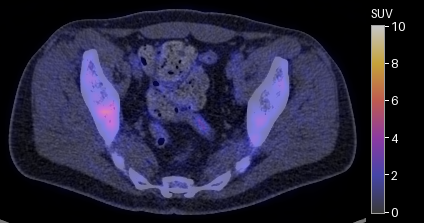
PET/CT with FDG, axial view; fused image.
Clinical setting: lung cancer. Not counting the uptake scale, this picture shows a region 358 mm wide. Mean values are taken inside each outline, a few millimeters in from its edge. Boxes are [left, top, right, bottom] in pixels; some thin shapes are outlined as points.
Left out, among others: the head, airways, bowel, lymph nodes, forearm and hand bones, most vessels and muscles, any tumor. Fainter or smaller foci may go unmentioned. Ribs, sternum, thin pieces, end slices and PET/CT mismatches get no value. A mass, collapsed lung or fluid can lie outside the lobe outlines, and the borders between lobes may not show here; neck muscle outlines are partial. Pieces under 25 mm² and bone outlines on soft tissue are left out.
Pelvic level.
Anatomy and uptake:
- Left iliac artery: [235, 52, 243, 60]
- Right iliac artery: [128, 54, 137, 63]
- Left iliac vein: [225, 58, 235, 77]
- Right iliac vein: [133, 64, 141, 79]
- Left gluteus maximus: outline 324,132 332,135 332,147 326,153 275,171 252,187 234,193 228,191 230,184 246,177 276,149; SUVmean 0.6
- Right gluteus maximus: outline 34,117 43,118 54,129 95,152 129,181 132,190 119,190 92,174 47,156 34,137; SUVmean 0.6
- Left gluteus medius: [276, 61, 334, 142]; SUVmean 0.8
- Right gluteus medius: outline 45,54 55,57 55,77 61,94 97,143 87,142 72,131 47,122 36,110 34,75; SUVmean 0.8
- Left gluteus minimus: [279, 58, 309, 123]; SUVmean 0.8
- Right gluteus minimus: [59, 47, 90, 120]; SUVmean 0.8
- Left iliopsoas: [231, 37, 294, 96]; SUVmean 0.9
- Right iliopsoas: [78, 32, 129, 90]; SUVmean 0.7
- Left ilium: [247, 57, 287, 145] and [236, 157, 249, 171]; SUVmean 1.9
- Right ilium: [81, 49, 118, 143] and [113, 154, 123, 168]; SUVmean 2.2 away from the focus
- Sacrum: outline 130,169 153,186 160,186 165,177 187,178 198,188 227,172 229,179 218,190 202,188 192,196 185,196 183,191 171,191 170,196 164,196 157,187 136,187; SUVmean 1.3
Focal uptake in the right ilium, at [99, 107, 112, 117]: peak SUV 4.9 in this picture.